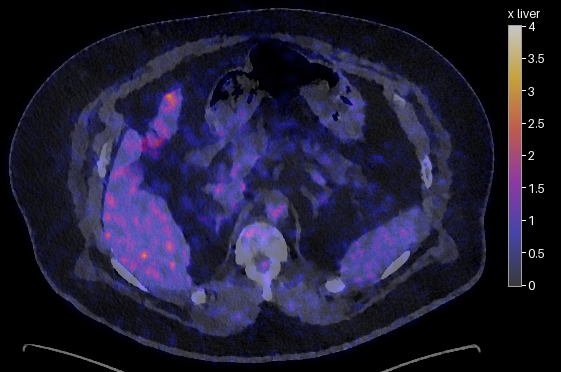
FDG PET/CT, axial view; PET fused with CT.
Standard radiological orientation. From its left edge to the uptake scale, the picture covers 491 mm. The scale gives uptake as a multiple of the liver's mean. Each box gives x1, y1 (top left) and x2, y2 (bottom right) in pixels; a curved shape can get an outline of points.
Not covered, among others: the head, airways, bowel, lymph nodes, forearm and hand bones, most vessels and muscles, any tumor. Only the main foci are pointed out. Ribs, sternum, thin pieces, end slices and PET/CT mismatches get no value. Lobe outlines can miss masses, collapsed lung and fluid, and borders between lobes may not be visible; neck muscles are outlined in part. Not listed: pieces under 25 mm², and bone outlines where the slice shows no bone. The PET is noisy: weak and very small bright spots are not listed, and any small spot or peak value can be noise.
The slice passes through the abdomen.
Left adrenal gland: x1=302 y1=187 x2=331 y2=212. The right adrenal gland is at x1=206 y1=205 x2=232 y2=226. Gallbladder: x1=123 y1=167 x2=139 y2=183. The liver is at x1=103 y1=135 x2=189 y2=290, mean uptake on this slice 1.0 times the whole liver's mean. The pancreas is at x1=230 y1=124 x2=269 y2=163 and x1=315 y1=148 x2=351 y2=181 and x1=356 y1=171 x2=364 y2=181, mean uptake 0.5 times the liver's. The spleen is at x1=342 y1=208 x2=420 y2=280, mean uptake 0.8 times the liver's. Stomach x1=206 y1=38 x2=363 y2=137: mean uptake 0.2 times the liver's. The aorta is at x1=264 y1=191 x2=288 y2=218, mean uptake 0.8 times the liver's. The inferior vena cava is at x1=213 y1=182 x2=243 y2=206, mean uptake 0.8 times the liver's. Portal and splenic vein x1=232 y1=148 x2=260 y2=175 and x1=301 y1=159 x2=326 y2=184: mean uptake 0.8 times the liver's. Left deep back muscles x1=274 y1=274 x2=342 y2=321: mean uptake 0.4 times the liver's. Right deep back muscles, x1=195 y1=279 x2=260 y2=330, mean uptake 0.3 times the liver's. Vertebrae (parts of two levels), x1=235 y1=224 x2=286 y2=273 and x1=247 y1=270 x2=277 y2=299, mean uptake 0.7 times the liver's. Right ribs: x1=97 y1=143 x2=107 y2=176 and x1=112 y1=260 x2=147 y2=290 and x1=192 y1=291 x2=205 y2=302. Left ribs at x1=422 y1=157 x2=431 y2=187 and x1=382 y1=251 x2=408 y2=278 and x1=326 y1=280 x2=344 y2=292.